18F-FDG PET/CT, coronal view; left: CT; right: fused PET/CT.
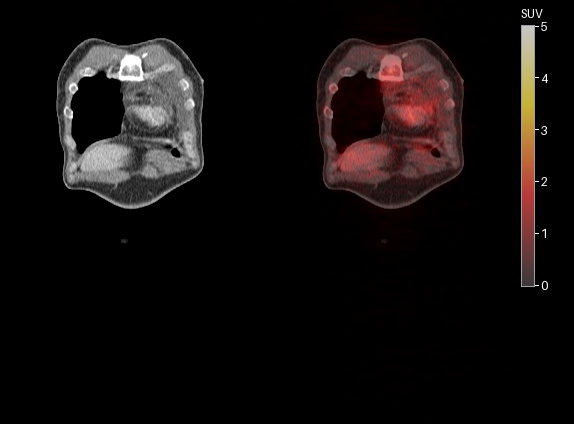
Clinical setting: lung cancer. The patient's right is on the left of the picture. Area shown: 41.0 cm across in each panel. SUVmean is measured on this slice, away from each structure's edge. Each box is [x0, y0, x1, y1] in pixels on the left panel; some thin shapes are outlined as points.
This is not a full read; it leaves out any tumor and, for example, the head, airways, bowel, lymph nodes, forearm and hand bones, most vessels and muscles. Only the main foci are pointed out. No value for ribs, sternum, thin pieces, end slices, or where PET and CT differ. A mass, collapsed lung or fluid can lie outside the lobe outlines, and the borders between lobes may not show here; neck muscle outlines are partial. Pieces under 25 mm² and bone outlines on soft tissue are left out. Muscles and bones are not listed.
The plane lies in the front part of the trunk.
[{"structure": "liver", "location": "[80, 144, 130, 170]", "uptake": "SUVmean about 1.2"}, {"structure": "right lower lobe", "location": "[78, 148, 83, 151]"}, {"structure": "right middle lobe", "location": "[71, 90, 122, 147]", "uptake": "SUVmean about 0.2"}, {"structure": "right upper lobe", "location": "[72, 73, 118, 100]", "uptake": "SUVmean about 0.2"}, {"structure": "myocardium", "location": "[149, 107, 165, 125]"}, {"structure": "right ventricle", "location": "[126, 96, 152, 125]"}]